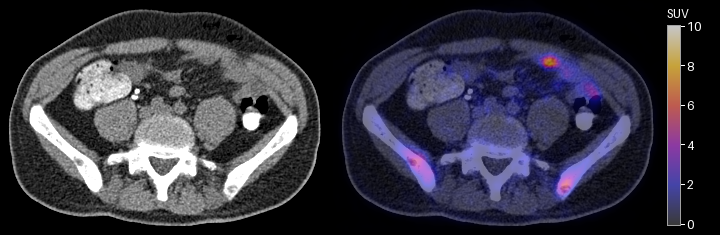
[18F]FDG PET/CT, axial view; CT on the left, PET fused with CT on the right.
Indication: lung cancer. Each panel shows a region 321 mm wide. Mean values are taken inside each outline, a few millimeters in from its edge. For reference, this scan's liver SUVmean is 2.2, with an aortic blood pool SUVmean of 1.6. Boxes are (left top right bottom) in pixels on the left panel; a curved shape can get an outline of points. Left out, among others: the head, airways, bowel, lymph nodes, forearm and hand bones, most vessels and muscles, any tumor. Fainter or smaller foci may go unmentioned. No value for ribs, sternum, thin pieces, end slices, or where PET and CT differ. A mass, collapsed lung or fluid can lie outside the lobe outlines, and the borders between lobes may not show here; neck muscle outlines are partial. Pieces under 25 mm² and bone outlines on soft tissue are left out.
Lower abdomen, at the iliac crests.
Outlined structures:
- Left common iliac artery: (175 101 187 114)
- Right common iliac artery: (150 97 163 106)
- Left common iliac vein: (155 104 174 114)
- Right common iliac vein: (139 106 152 117)
- Left paraspinal muscles: (170 183 220 213); mean SUV 0.7
- Right paraspinal muscles: (105 174 155 208); mean SUV 0.7
- Left gluteus medius: outline 279,150 283,150 283,156 277,165 252,179 258,167 272,155 277,154
- Right gluteus medius: outline 41,137 72,161 80,175 78,179 65,174 47,156 39,143; mean SUV 0.5
- Left psoas muscle: (195 98 234 143); mean SUV 0.6
- Left iliopsoas muscle: (247 132 271 153)
- Right psoas muscle: (95 101 135 140); mean SUV 0.7
- Right iliacus muscle: outline 54,121 66,127 71,134 86,144 90,154 84,153 68,142 59,133
- Left iliac bone: outline 290,114 297,118 294,137 259,163 247,175 237,193 228,199 224,193 228,174 257,155 278,133; mean SUV 2.5
- Right iliac bone: outline 33,104 40,104 58,134 95,164 101,178 98,191 90,190 73,160 31,125; mean SUV 1.7 away from the focus
- Vertebra: outline 141,141 178,149 186,146 187,151 198,158 195,174 182,168 167,184 166,199 159,199 158,187 146,166 130,171 126,160 108,163 110,155 137,149 and (201 160 215 170); mean SUV 1.4
A focus of increased uptake lies in the right iliac bone, at (78 156 89 168); SUV up to 4.8 here.
Further areas of uptake in the abdomen or pelvis: (209 56 224 66); SUV up to 8.1 here.